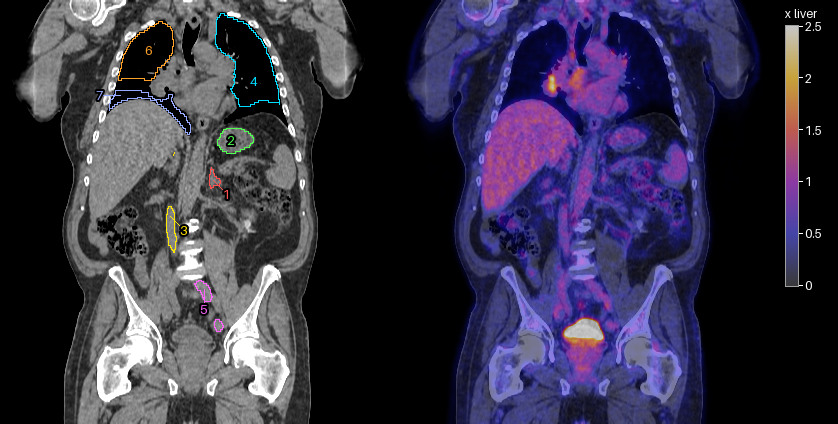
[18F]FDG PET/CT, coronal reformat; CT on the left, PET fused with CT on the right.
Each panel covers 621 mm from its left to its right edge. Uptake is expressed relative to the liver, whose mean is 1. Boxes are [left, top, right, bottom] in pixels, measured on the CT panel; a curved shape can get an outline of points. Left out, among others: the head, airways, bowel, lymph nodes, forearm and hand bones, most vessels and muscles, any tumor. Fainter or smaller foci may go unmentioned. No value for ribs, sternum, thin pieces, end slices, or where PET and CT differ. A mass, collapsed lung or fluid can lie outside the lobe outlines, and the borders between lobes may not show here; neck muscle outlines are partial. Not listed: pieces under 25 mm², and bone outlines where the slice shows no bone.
The plane lies in the middle of the trunk.
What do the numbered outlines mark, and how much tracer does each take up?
1: left adrenal gland
2: stomach, mean uptake 0.7 times the liver's
3: inferior vena cava
4: left upper lobe, mean uptake 0.2 times the liver's
5: left iliac vein, mean uptake 0.8 times the liver's
6: right upper lobe, mean uptake 0.3 times the liver's
7: right lower lobe, mean uptake 0.3 times the liver's
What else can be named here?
Right adrenal gland: [164, 154, 178, 175]
Urinary bladder: [173, 325, 211, 346]; peak above 2.5 times the liver's mean, the top of the scale
Left kidney: [241, 208, 255, 230]
Right kidney: [150, 180, 158, 187]
Liver: [89, 99, 182, 219]; mean uptake on this slice 1.0 times the whole liver's mean
Left lower lobe: [224, 101, 286, 123]; mean uptake 0.1 times the liver's
Right middle lobe: [115, 79, 149, 91]; mean uptake 0.2 times the liver's
Pancreas: [230, 163, 243, 173]; mean uptake 0.5 times the liver's
Spleen: [265, 144, 295, 188]; mean uptake 0.7 times the liver's
Left atrium: [185, 84, 217, 113]; mean uptake 0.9 times the liver's
Aorta: [182, 133, 205, 215] and [194, 43, 215, 61]; mean uptake 0.9 times the liver's
Left iliac artery: outline 214,295 219,300 220,307 226,321 225,325 222,322 220,313 215,309 213,303
Right iliac artery: [168, 296, 178, 312]
Right iliac vein: [168, 274, 178, 301] and [162, 304, 172, 320]; mean uptake 0.7 times the liver's
Portal and splenic vein: outline 241,158 253,158 257,160 235,160 231,166 228,166 225,169 225,172 219,172 221,165 226,161 and [260, 161, 263, 164]
Pulmonary artery: [212, 60, 228, 74] and [164, 77, 173, 83]; mean uptake 0.8 times the liver's
Left gluteus medius: [269, 281, 287, 344]; mean uptake 0.3 times the liver's
Right gluteus medius: [91, 287, 114, 348]; mean uptake 0.3 times the liver's
Left gluteus minimus: [258, 295, 272, 346]; mean uptake 0.3 times the liver's
Right gluteus minimus: [107, 283, 126, 340]; mean uptake 0.3 times the liver's
Left iliopsoas: [204, 235, 261, 322]; mean uptake 0.2 times the liver's
Right iliopsoas: [126, 251, 170, 320]; mean uptake 0.4 times the liver's
Left ilium and acetabulum: outline 267,265 271,265 278,270 280,277 278,280 273,280 261,296 257,314 255,315 255,325 258,332 257,340 242,340 233,348 232,346 229,351 230,361 225,363 224,341 226,334 249,307 256,293 259,292 262,284 263,268; mean uptake 0.5 times the liver's
Left inferior pubic (ischiopubic) ramus: [207, 379, 217, 395]; mean uptake 0.4 times the liver's
Right ilium and acetabulum: outline 114,266 120,266 126,290 137,304 137,307 154,323 161,336 161,361 158,361 156,357 155,348 153,350 150,348 150,345 145,340 130,339 126,333 130,315 121,287 114,279 109,277 109,270; mean uptake 0.5 times the liver's
Right inferior pubic (ischiopubic) ramus: [168, 379, 176, 395]
Left femur: [232, 338, 289, 402]; mean uptake 0.3 times the liver's
Right femur: [97, 336, 153, 402]; mean uptake 0.3 times the liver's
Right humerus: [70, 0, 99, 20]; mean uptake 0.4 times the liver's
Left scapula: [279, 0, 284, 1]
Right scapula: [92, 0, 125, 25]; mean uptake 0.6 times the liver's
Vertebrae (parts of four levels): [184, 0, 191, 1] and [185, 242, 192, 243] and [181, 250, 199, 269] and [184, 276, 202, 280]
Right ribs: [142, 21, 154, 27] and [125, 32, 135, 40] and [116, 53, 122, 61] and [111, 68, 118, 76] and [109, 83, 115, 91] and [104, 96, 109, 104] and [99, 111, 105, 121] and [93, 131, 98, 142] and [87, 154, 90, 162] and [85, 176, 88, 185] and [81, 206, 83, 209]
Left ribs: [227, 11, 240, 18] and [249, 21, 258, 27] and [263, 38, 270, 46] and [272, 56, 278, 65] and [276, 73, 282, 82] and [279, 88, 285, 97] and [282, 105, 288, 115] and [289, 124, 294, 136] and [296, 150, 300, 160] and [301, 180, 303, 188]
Focal uptake in the chest, right of the midline, next to the right upper lobe, at [156, 75, 164, 93]: peak above 2.5 times the liver's mean, the top of the scale. A focus of increased uptake lies in the chest, right of the midline, at [180, 69, 190, 80]; peak uptake 1.6 times the liver's mean. There is a focus of increased uptake in the chest, right of the midline (peak uptake 1.5 times the liver's mean), at [179, 83, 187, 87].